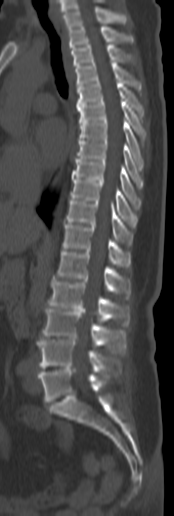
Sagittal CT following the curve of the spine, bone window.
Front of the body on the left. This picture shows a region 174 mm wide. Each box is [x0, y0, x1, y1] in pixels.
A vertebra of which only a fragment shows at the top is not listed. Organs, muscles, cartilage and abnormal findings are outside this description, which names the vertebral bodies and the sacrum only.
The C7 vertebra is at [62, 0, 76, 8] (only partly shown). The T1 vertebra is at [65, 12, 80, 27]. T2 at [69, 30, 86, 44]. T3 at [72, 48, 91, 62]. The T4 vertebra is at [76, 66, 95, 83]. The T5 vertebra is at [78, 84, 101, 101]. T6: [80, 105, 104, 121]. T7 at [81, 123, 106, 140]. T8 at [79, 144, 106, 158]. T9 at [77, 162, 103, 179]. T10: [72, 182, 98, 200]. T11: [69, 201, 95, 221]. T12: [65, 225, 91, 248]. L1: [59, 252, 88, 278]. L2: [51, 282, 84, 308]. L3 at [45, 310, 77, 335]. The L4 vertebra is at [39, 339, 72, 365]. The L5 vertebra is at [42, 369, 69, 398]. Sacrum and coccyx at [50, 393, 142, 503].